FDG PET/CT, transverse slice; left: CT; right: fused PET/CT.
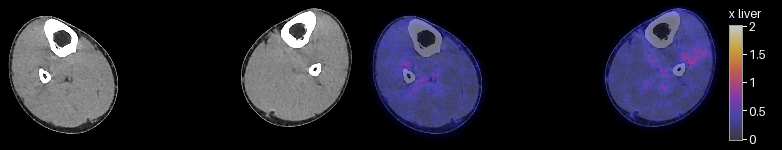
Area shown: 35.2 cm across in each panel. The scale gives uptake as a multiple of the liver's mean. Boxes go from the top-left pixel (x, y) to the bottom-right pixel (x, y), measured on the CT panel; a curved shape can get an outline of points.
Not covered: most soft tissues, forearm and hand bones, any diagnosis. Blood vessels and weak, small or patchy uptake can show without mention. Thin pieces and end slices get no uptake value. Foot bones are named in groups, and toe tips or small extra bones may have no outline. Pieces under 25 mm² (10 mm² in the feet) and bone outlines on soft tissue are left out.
Lower legs.
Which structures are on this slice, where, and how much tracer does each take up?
| Structure | Location | Uptake |
|---|---|---|
| left fibula | (309, 63) to (320, 76) | - |
| right fibula | (39, 69) to (50, 83) | - |
| left tibia | (281, 11) to (316, 48) | about 0.1 x liver |
| right tibia | (45, 18) to (78, 56) | about 0.1 x liver |